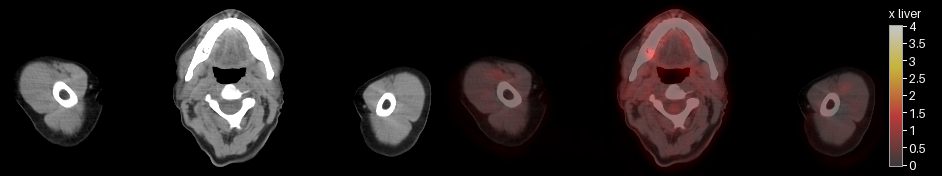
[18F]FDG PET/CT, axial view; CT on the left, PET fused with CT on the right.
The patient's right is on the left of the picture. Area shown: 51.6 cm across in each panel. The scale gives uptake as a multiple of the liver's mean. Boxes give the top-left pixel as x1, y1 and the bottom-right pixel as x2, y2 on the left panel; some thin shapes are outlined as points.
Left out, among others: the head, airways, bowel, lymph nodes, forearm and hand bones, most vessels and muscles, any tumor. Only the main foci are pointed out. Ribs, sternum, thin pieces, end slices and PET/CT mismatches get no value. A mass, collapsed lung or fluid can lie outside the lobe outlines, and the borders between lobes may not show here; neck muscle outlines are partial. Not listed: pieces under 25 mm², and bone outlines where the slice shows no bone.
Level of the upper cervical spine.
| Structure | Location | Uptake |
|---|---|---|
| left humerus | x1=377 y1=92 x2=395 y2=115 | about 0.3 x liver |
| right humerus | x1=52 y1=81 x2=76 y2=106 | about 0.2 x liver |
| cervical vertebrae (parts of two levels) | x1=224 y1=85 x2=241 y2=97 and x1=223 y1=90 x2=232 y2=98 and outline 207,95 216,102 222,113 229,116 238,112 245,101 250,99 253,103 240,118 239,127 231,127 229,121 211,107 206,100 | - |